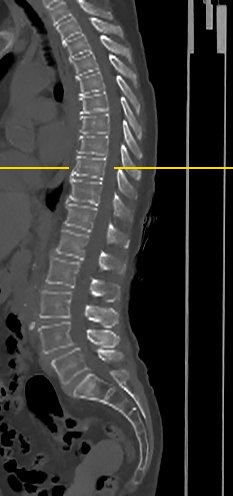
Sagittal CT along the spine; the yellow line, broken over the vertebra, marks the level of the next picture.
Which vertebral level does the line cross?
The slice is at T10.
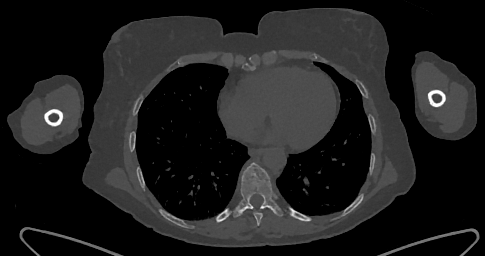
Transverse CT slice, bone window.
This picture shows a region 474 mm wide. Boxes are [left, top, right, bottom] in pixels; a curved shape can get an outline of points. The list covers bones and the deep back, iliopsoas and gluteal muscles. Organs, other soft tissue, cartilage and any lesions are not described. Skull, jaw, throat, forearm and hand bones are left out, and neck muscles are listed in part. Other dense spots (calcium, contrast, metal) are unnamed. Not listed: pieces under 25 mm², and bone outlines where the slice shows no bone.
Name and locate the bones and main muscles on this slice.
On this slice:
- Part of T9: [255, 214, 262, 226]
- T10 vertebra: [230, 161, 285, 217]
- Left 5th rib: [312, 54, 327, 61]
- Left 6th rib: [355, 79, 367, 97]
- Left 7th rib: [368, 115, 374, 134]
- Left 8th rib: [369, 153, 374, 174]
- Left 9th rib: [331, 195, 362, 220]
- Left 10th rib: [282, 205, 310, 220] and [273, 194, 279, 201]
- Right 5th rib: [168, 58, 182, 71]
- Right 6th rib: [132, 96, 142, 115]
- Right 7th rib: [129, 132, 134, 151]
- Right 8th rib: [137, 167, 144, 189]
- Right 9th rib: [158, 209, 194, 228]
- Right 10th rib: [215, 206, 234, 221]
- Sternum: [244, 64, 253, 68]
- Left humerus: [428, 89, 446, 107]
- Right humerus: [43, 108, 63, 127]
- Left deep back muscles: [262, 213, 307, 232]
- Right deep back muscles: [214, 215, 254, 232]